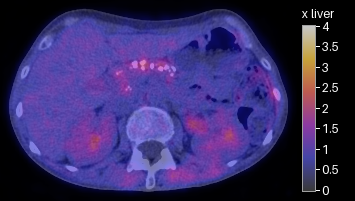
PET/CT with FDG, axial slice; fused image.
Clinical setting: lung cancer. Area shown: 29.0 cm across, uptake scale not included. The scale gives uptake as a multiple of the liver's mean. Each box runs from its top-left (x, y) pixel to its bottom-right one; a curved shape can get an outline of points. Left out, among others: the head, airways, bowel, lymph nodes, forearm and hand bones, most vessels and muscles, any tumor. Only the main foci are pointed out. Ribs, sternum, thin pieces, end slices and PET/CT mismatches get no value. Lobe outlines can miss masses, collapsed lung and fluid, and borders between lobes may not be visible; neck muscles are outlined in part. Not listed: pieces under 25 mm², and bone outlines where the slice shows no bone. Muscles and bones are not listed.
Abdomen.
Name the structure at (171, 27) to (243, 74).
Stomach, mean uptake 0.7 times the liver's.
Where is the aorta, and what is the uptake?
At (146, 84) to (163, 103); mean uptake 0.9 times the liver's.
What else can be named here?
Liver: outline (83, 26) (97, 27) (107, 35) (194, 34) (196, 37) (165, 56) (115, 60) (99, 76) (89, 80) (91, 89) (103, 90) (108, 96) (99, 105) (86, 109) (70, 124) (66, 130) (63, 156) (52, 159) (32, 139) (27, 129) (24, 114) (27, 78) (35, 61) (61, 35); mean uptake on this slice 1.0 times the whole liver's mean
Right kidney: (66, 112) to (116, 163); mean uptake 1.4 times the liver's
Left kidney: (194, 112) to (243, 159); mean uptake 1.4 times the liver's
Inferior vena cava: (109, 90) to (133, 109); mean uptake 0.9 times the liver's